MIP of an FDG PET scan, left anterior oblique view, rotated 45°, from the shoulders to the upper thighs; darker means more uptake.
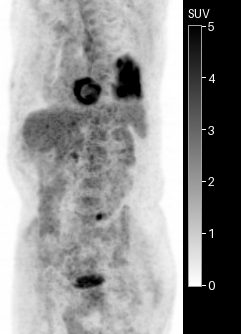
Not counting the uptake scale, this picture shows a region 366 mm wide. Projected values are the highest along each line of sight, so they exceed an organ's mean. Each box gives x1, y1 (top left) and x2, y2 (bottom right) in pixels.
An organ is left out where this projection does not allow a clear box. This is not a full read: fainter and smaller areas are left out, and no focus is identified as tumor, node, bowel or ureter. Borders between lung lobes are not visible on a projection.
Organs that stand out:
- Heart: x1=47 y1=68 x2=103 y2=116; peak over SUV 5, where the scale ends
- Spleen: x1=105 y1=98 x2=148 y2=145; projected value about SUV 2.3
- Liver: x1=16 y1=107 x2=95 y2=162; projected value about SUV 2.8
- Left kidney: x1=108 y1=125 x2=137 y2=168; peak SUV 3.3 in this picture
- Right kidney: x1=50 y1=137 x2=88 y2=169; peak SUV 4.3 in this picture
- Urinary bladder: x1=67 y1=272 x2=107 y2=292; peak over SUV 5, where the scale ends
Increased uptake in the chest, left of the midline covers x1=111 y1=56 x2=143 y2=100 (peak over SUV 5, where the scale ends). Focal uptake over the spine, at x1=95 y1=213 x2=102 y2=220: peak over SUV 5, where the scale ends.